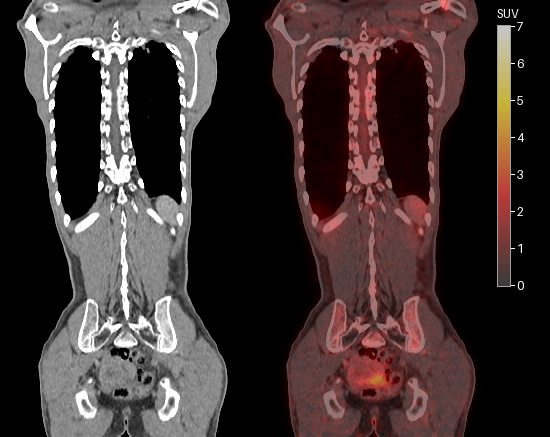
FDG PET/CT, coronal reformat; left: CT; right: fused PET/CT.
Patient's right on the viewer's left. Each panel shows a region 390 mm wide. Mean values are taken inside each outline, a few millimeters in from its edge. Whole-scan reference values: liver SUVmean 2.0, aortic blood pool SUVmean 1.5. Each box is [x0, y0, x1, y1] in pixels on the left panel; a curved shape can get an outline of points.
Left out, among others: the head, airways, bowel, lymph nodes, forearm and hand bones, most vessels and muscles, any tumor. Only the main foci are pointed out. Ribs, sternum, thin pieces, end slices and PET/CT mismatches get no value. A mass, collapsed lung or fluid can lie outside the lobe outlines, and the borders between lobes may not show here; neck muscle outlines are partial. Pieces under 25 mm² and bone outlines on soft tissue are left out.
The plane lies in the back part of the trunk.
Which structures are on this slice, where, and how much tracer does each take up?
| Structure | Location | Uptake |
|---|---|---|
| left lower lobe | [127, 53, 180, 202] | SUVmean 0.4, well below the liver |
| right lower lobe | [54, 83, 100, 217] | SUVmean 0.4, well below the liver |
| left upper lobe | [134, 41, 175, 68] | SUVmean 0.7, well below the liver |
| right upper lobe | [56, 47, 100, 98] | SUVmean 0.5, well below the liver |
| spleen | [157, 195, 175, 220] | SUVmean 1.6, below the liver |
| left deep back muscles | [126, 193, 164, 314] and [120, 13, 136, 38] | SUVmean 0.7 |
| right deep back muscles | [79, 193, 121, 318] and [92, 17, 112, 42] | SUVmean 0.6 |
| left gluteus maximus | [144, 339, 220, 436] | SUVmean 0.6 |
| right gluteus maximus | [43, 330, 110, 436] | SUVmean 0.6 |
| left gluteus medius | [170, 302, 192, 350] | SUVmean 0.7 |
| right gluteus medius | [70, 306, 84, 337] | SUVmean 0.6 |
| left ilium | [155, 296, 175, 352] | SUVmean 1.5 |
| left ischium | [159, 379, 178, 419] | SUVmean 0.7 |
| right ilium | [78, 300, 98, 352] | SUVmean 1.3 |
| right ischium | [76, 392, 95, 417] | SUVmean 0.7 |
| sacrum | [127, 321, 159, 350] and [92, 321, 120, 350] and [113, 334, 136, 346] | SUVmean 0.9 |
| left clavicle | [173, 0, 197, 12] | SUVmean 0.9 |
| right clavicle | [46, 4, 56, 10] | - |
| left scapula | outline 184,30 185,32 196,32 197,34 194,41 196,60 195,95 190,106 188,106 187,101 192,97 195,80 195,58 192,45 182,33 179,33 and [196, 0, 217, 18] and [177, 21, 178, 25] | SUVmean 0.9 |
| right scapula | outline 30,15 33,15 37,31 46,41 54,38 54,32 59,34 59,40 53,44 48,44 46,49 45,82 47,98 45,98 43,89 45,51 40,41 25,25 | SUVmean 0.6 |
| vertebrae (parts of 16 levels) | [113, 23, 116, 27] and [112, 32, 119, 40] and [93, 38, 102, 48] and [104, 38, 134, 55] and [117, 54, 126, 63] and [101, 56, 110, 65] and [106, 71, 108, 83] and [120, 71, 123, 85] and [104, 90, 110, 104] and [117, 90, 124, 104] and [117, 107, 125, 121] and [104, 109, 109, 121] and [105, 126, 108, 134] and [120, 126, 123, 134] and [121, 141, 126, 151] and [105, 143, 112, 160] and [104, 156, 131, 183] and [129, 184, 135, 190] and [105, 186, 111, 192] and [117, 188, 126, 203] and [132, 201, 136, 209] and [110, 203, 114, 209] and [121, 212, 125, 228] and [120, 231, 125, 248] and [120, 249, 126, 269] and [120, 270, 126, 290] and [121, 291, 128, 307] and [123, 308, 128, 318] | SUVmean 1.2 |
| right ribs | outline 74,39 90,39 91,42 89,44 78,44 77,46 68,48 65,52 61,53 66,45 and [92, 51, 98, 59] and [52, 64, 60, 76] and [100, 68, 105, 78] and [51, 81, 55, 91] and [101, 84, 104, 97] and [49, 99, 53, 112] and [101, 103, 104, 113] and [50, 118, 53, 130] and [100, 120, 104, 132] and [101, 139, 105, 149] and [52, 141, 55, 155] and [100, 161, 104, 168] and [51, 165, 55, 179] and [98, 182, 102, 190] and [56, 191, 60, 203] and [64, 214, 69, 224] | - |
| left ribs | [134, 39, 145, 44] and [165, 43, 178, 55] and [127, 53, 131, 59] and [176, 60, 182, 70] and [123, 68, 126, 78] and [178, 77, 183, 87] and [124, 86, 126, 95] and [179, 96, 184, 106] and [124, 103, 127, 113] and [179, 114, 183, 128] and [124, 120, 128, 132] and [179, 137, 183, 151] and [126, 137, 131, 147] and [130, 156, 135, 164] and [179, 161, 184, 175] and [138, 178, 144, 187] and [181, 188, 184, 200] and [176, 212, 181, 224] | - |